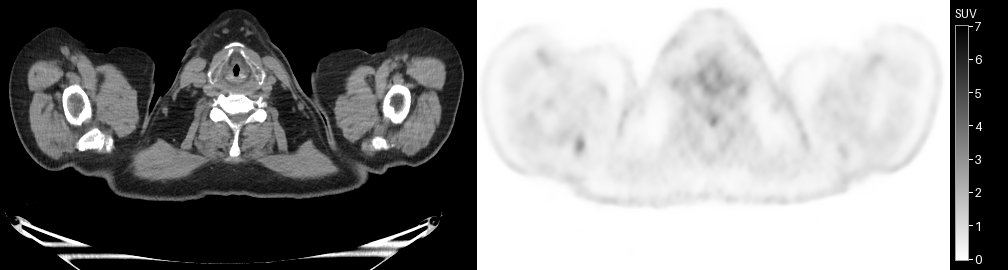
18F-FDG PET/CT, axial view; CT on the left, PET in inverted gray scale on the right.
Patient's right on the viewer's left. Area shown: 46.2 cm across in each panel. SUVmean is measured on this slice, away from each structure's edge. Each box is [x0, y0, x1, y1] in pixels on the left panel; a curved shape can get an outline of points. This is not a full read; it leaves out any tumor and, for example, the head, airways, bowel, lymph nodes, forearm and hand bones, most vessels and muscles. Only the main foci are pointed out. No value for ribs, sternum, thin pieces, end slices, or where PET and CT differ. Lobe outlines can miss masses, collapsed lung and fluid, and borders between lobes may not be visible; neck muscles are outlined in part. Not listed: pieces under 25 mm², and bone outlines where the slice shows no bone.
Middle of the neck.
| Structure | Location | Uptake |
|---|---|---|
| left paraspinal muscles (part) | [243, 129, 264, 152] | mean SUV 1.3 |
| right paraspinal muscles (part) | [202, 134, 221, 150] | - |
| right clavicle | [106, 140, 111, 148] | - |
| left humerus | [384, 84, 410, 122] | mean SUV 0.5 |
| right humerus | [63, 85, 90, 124] | mean SUV 0.8 |
| left scapula | [373, 138, 387, 148] | - |
| right scapula | [78, 129, 103, 149] | mean SUV 1.1 |
| cervical vertebrae (parts of two levels) | [212, 95, 265, 111] and [211, 108, 229, 123] and [249, 111, 265, 121] and [230, 136, 238, 155] | mean SUV 1.5 |